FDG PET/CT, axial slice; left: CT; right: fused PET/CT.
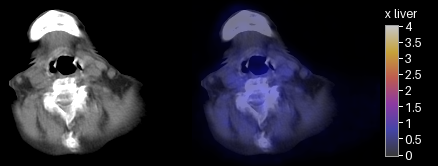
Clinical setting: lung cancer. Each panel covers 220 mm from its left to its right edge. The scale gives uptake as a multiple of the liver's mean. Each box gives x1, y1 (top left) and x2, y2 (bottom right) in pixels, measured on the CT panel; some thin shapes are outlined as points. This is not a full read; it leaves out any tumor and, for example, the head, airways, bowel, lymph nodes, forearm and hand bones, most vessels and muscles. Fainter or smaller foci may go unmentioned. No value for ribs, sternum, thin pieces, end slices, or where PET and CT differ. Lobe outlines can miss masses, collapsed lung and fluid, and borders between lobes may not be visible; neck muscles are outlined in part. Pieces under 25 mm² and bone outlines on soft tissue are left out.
The slice passes through the thoracic inlet.
On this slice:
- Left deep back muscles: x1=75 y1=115 x2=96 y2=137; mean uptake 0.5 times the liver's
- Right deep back muscles: x1=41 y1=116 x2=63 y2=139; mean uptake 0.5 times the liver's
- Vertebrae (parts of four levels): x1=54 y1=78 x2=72 y2=86 and x1=44 y1=80 x2=85 y2=104 and outline 84,94 86,95 84,104 75,111 68,125 58,113 45,107 53,103 67,112 76,96 78,98 and x1=70 y1=138 x2=76 y2=145; mean uptake 0.7 times the liver's